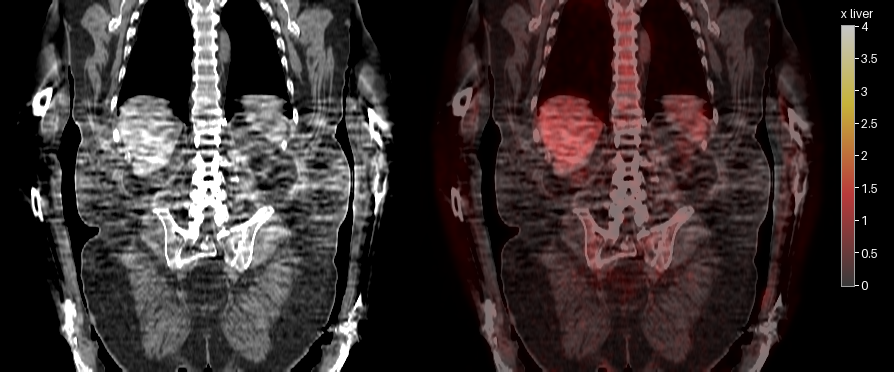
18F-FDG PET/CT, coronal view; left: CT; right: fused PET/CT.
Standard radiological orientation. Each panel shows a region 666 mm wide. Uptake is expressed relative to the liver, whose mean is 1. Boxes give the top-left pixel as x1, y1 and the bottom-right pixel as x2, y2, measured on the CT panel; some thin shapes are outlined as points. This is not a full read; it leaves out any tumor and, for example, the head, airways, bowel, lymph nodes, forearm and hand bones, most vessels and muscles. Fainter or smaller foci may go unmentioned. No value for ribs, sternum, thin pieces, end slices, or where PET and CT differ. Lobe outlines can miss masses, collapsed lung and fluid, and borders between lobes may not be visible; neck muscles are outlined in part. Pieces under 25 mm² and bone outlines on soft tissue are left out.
The plane lies in the back part of the trunk.
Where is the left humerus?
At x1=369 y1=113 x2=376 y2=121.
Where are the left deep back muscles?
At x1=231 y1=178 x2=241 y2=205.
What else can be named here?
Right lower lobe: x1=118 y1=16 x2=192 y2=124; mean uptake 0.2 times the liver's
Right scapula: outline 123,0 125,0 125,2 123,3 121,9 120,24 118,25 118,27 115,27 114,30 109,30 109,22 111,22 112,19 119,18 120,6
Sacrum: x1=178 y1=228 x2=215 y2=268 and x1=216 y1=225 x2=242 y2=265; mean uptake 0.5 times the liver's
Aorta: x1=220 y1=28 x2=230 y2=62
Right upper lobe: x1=138 y1=0 x2=186 y2=37; mean uptake 0.3 times the liver's
Spleen: x1=242 y1=94 x2=286 y2=146; mean uptake 0.7 times the liver's
Left scapula: outline 280,0 283,0 287,6 289,18 292,19 292,21 297,25 298,33 291,33 289,30 286,9
Left kidney: x1=258 y1=141 x2=263 y2=146
Vertebrae (parts of 13 levels): x1=194 y1=3 x2=213 y2=21 and x1=194 y1=22 x2=214 y2=33 and x1=194 y1=34 x2=214 y2=49 and x1=195 y1=50 x2=215 y2=62 and x1=194 y1=63 x2=217 y2=77 and x1=194 y1=81 x2=219 y2=93 and x1=192 y1=94 x2=220 y2=115 and x1=192 y1=116 x2=221 y2=133 and x1=195 y1=134 x2=199 y2=146 and x1=214 y1=134 x2=219 y2=146 and x1=211 y1=150 x2=226 y2=180 and x1=190 y1=153 x2=204 y2=183 and x1=192 y1=172 x2=223 y2=202 and x1=190 y1=191 x2=195 y2=202 and x1=222 y1=191 x2=225 y2=199 and x1=193 y1=197 x2=223 y2=215 and x1=189 y1=206 x2=192 y2=218 and x1=214 y1=206 x2=229 y2=221 and x1=194 y1=216 x2=202 y2=224; mean uptake 0.8 times the liver's
Left gluteus medius: x1=254 y1=216 x2=288 y2=262; mean uptake 0.2 times the liver's
Left ribs: x1=213 y1=0 x2=225 y2=8 and x1=261 y1=3 x2=271 y2=15 and x1=272 y1=22 x2=279 y2=33 and x1=278 y1=38 x2=283 y2=49 and x1=282 y1=56 x2=287 y2=71 and x1=287 y1=81 x2=293 y2=93 and x1=294 y1=109 x2=297 y2=121 and x1=221 y1=119 x2=225 y2=124 and x1=282 y1=141 x2=286 y2=149
Liver: x1=120 y1=97 x2=182 y2=177; mean uptake on this slice 1.0 times the whole liver's mean
Right gluteus maximus: x1=120 y1=244 x2=188 y2=355; mean uptake 0.2 times the liver's
Right gluteus medius: x1=139 y1=213 x2=163 y2=252; mean uptake 0.2 times the liver's
Right ribs: x1=139 y1=0 x2=143 y2=2 and x1=189 y1=0 x2=196 y2=12 and x1=131 y1=13 x2=137 y2=24 and x1=126 y1=28 x2=134 y2=40 and x1=124 y1=47 x2=130 y2=58 and x1=119 y1=69 x2=124 y2=80 and x1=111 y1=97 x2=116 y2=108 and x1=114 y1=128 x2=118 y2=140 and x1=125 y1=153 x2=129 y2=158
Left gluteus maximus: x1=223 y1=250 x2=298 y2=358; mean uptake 0.2 times the liver's
Right humerus: x1=38 y1=91 x2=52 y2=112; mean uptake 0.2 times the liver's
Right ilium: x1=153 y1=206 x2=178 y2=265; mean uptake 0.6 times the liver's
Left lower lobe: x1=221 y1=0 x2=291 y2=121; mean uptake 0.2 times the liver's
Left ilium: outline 262,206 271,206 273,212 270,218 263,221 255,231 251,258 247,268 237,268 234,265 234,259 239,241 243,237 243,225 249,219 252,219; mean uptake 0.5 times the liver's